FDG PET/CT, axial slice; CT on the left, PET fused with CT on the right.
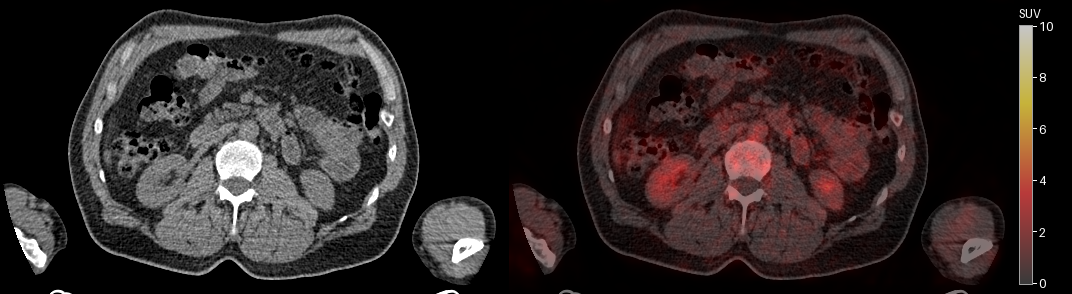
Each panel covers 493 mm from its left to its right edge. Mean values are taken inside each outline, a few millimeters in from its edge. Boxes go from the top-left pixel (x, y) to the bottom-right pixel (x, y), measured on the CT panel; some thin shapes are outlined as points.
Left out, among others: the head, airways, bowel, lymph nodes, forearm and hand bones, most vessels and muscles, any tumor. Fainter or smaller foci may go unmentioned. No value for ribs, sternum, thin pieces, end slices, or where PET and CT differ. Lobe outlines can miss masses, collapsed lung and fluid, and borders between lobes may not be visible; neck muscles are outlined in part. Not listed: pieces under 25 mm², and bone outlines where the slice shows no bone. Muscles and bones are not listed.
Abdomen.
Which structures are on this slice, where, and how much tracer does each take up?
Left kidney, (300, 170) to (333, 209), SUVmean 2.1. The right kidney is at (137, 154) to (185, 207), SUVmean 2.2. Liver: (104, 151) to (110, 163). Pancreas at (214, 104) to (248, 118). Aorta, (238, 119) to (259, 138), SUVmean 2.2. Inferior vena cava at (209, 124) to (233, 143).